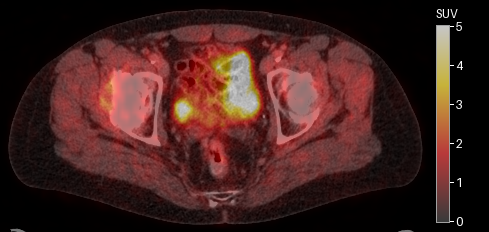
18F-FDG PET/CT, transverse slice; PET fused with CT.
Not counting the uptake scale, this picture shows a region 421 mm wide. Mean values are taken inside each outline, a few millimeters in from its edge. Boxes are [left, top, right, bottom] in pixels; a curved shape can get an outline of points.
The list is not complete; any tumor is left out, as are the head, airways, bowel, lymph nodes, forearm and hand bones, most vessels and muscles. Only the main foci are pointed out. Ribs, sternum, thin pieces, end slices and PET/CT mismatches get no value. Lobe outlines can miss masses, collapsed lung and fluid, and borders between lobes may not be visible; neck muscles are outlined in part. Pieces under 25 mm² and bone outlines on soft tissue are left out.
The slice passes through the pelvis.
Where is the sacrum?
At [202, 191, 238, 207].
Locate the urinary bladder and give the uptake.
At [231, 95, 256, 112] and [174, 99, 197, 116]; peak over SUV 5, where the scale ends.
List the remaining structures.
Right gluteus minimus: outline 90,77 100,107 120,131 102,127 85,107 82,98; SUVmean about 1.3
Left gluteus minimus: [316, 63, 345, 127]; SUVmean about 1.1
Right iliopsoas: [104, 48, 151, 71]; SUVmean about 1.2
Left gluteus medius: [332, 68, 369, 133]; SUVmean about 1.2
Left external iliac or femoral vein: [259, 55, 274, 73]
Right external iliac or femoral artery: [149, 54, 158, 63]
Right ilium and acetabulum: [112, 71, 161, 145]; SUVmean about 1.1
Left external iliac or femoral artery: [273, 49, 283, 60]
Right femur: [110, 87, 142, 115]
Right external iliac or femoral vein: [156, 58, 168, 74]
Right gluteus maximus: outline 62,132 95,138 151,158 180,181 195,198 195,204 189,207 176,204 129,180 73,164 62,154 59,145; SUVmean about 0.7
Right gluteus medius: [52, 72, 91, 136]; SUVmean about 1.0
Left ilium and acetabulum: [267, 68, 318, 143]; SUVmean about 1.0
Left femur: [285, 81, 321, 116]; SUVmean about 0.6
Left iliopsoas: [282, 41, 323, 70]; SUVmean about 0.9
Left gluteus maximus: outline 358,126 366,126 375,143 374,154 368,160 324,171 266,202 247,202 247,194 279,163 307,146 345,134; SUVmean about 0.7